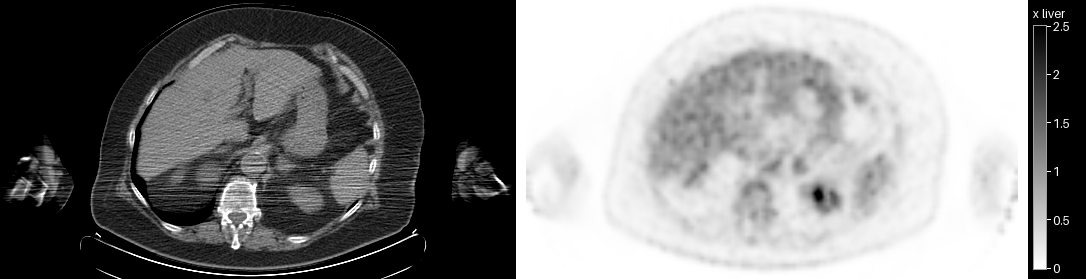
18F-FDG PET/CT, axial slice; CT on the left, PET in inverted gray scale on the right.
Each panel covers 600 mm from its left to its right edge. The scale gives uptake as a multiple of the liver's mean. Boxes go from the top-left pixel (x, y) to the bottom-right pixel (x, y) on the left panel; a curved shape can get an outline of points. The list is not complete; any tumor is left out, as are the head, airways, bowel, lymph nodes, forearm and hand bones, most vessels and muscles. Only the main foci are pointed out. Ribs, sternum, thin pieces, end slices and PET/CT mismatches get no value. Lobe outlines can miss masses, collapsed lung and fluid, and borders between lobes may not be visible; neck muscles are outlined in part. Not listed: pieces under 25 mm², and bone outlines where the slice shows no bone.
Level of the lung bases and upper abdomen.
On this slice:
- Left adrenal: (276, 155) to (296, 170)
- Right adrenal: (211, 146) to (231, 154)
- Left kidney: (288, 185) to (322, 211); about 1.9 x liver
- Right kidney: (171, 170) to (182, 182)
- Liver: (138, 46) to (322, 175); mean uptake on this slice 1.0 times the whole liver's mean
- Lower lobe of the right lung: (156, 201) to (213, 224) and (132, 166) to (145, 196) and (132, 126) to (138, 161) and (139, 107) to (149, 123)
- Spleen: (330, 148) to (366, 204); about 0.8 x liver
- Stomach with its contents: (280, 80) to (327, 156); about 0.9 x liver
- Aorta: (241, 152) to (264, 173); about 0.9 x liver
- IVC: (227, 132) to (245, 141)
- Portal or splenic vein: (230, 103) to (245, 115)
- Left paraspinal muscles: (241, 229) to (282, 249); about 0.4 x liver
- Right paraspinal muscles: (187, 224) to (230, 243); about 0.3 x liver
- Vertebrae (parts of two levels): (219, 179) to (257, 230) and (232, 234) to (239, 248); about 0.9 x liver
- Right ribs: (147, 91) to (155, 103) and (129, 129) to (133, 146) and (131, 184) to (145, 204) and (162, 222) to (181, 231)
- Left ribs: (374, 124) to (378, 139) and (369, 159) to (376, 171) and (342, 201) to (361, 219) and (288, 237) to (307, 242)
On PET there is increased uptake at (298, 188) to (306, 201), in or next to the left kidney (peak above the display maximum of 2.5 x liver).